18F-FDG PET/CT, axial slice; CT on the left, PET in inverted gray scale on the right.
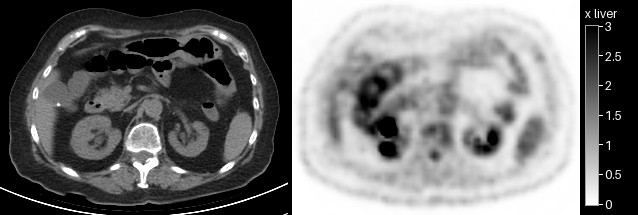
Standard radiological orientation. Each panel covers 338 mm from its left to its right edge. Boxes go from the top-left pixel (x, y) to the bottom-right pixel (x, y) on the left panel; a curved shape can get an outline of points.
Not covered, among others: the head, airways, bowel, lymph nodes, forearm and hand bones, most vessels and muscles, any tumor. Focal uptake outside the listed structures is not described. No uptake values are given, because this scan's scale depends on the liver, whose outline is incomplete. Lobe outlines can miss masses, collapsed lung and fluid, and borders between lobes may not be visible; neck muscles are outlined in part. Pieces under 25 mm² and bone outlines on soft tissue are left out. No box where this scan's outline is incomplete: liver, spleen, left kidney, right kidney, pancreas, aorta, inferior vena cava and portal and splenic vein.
The slice passes through the abdomen.
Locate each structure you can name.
Anatomy:
- Gallbladder: (40, 85) to (62, 103) and (56, 80) to (63, 86)
- Stomach with its contents: (184, 37) to (219, 59)
- Left paraspinal muscles: (148, 166) to (197, 188)
- Right paraspinal muscles: (93, 167) to (137, 190)
- Vertebrae (parts of two levels): (127, 123) to (160, 164) and (134, 162) to (155, 187)
- Right ribs: (43, 66) to (50, 76) and (33, 88) to (37, 98) and (31, 125) to (37, 141) and (110, 164) to (120, 169) and (62, 166) to (76, 176)
- Left ribs: (241, 54) to (247, 60) and (250, 75) to (255, 84) and (253, 98) to (258, 108) and (249, 131) to (256, 143) and (220, 162) to (234, 172) and (171, 167) to (186, 172)